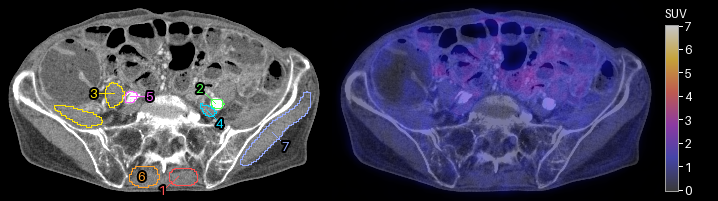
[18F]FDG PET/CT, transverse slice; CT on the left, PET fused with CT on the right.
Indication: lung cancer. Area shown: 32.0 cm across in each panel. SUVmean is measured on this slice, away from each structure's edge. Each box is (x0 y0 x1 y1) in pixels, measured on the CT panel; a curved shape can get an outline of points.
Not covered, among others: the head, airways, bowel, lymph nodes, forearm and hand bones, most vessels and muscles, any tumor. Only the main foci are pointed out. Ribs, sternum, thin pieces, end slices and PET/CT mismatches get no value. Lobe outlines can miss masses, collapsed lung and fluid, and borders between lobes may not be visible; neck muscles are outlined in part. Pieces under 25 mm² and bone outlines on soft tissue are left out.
Pelvis.
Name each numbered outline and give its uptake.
1: left paraspinal muscles, mean SUV 0.7
2: left iliac artery
3: right psoas and iliacus, mean SUV 1.2
4: left iliac vein
5: right iliac artery
6: right paraspinal muscles, mean SUV 0.8
7: left gluteus medius, mean SUV 0.7
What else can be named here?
Right iliac vein: (123 105 136 113)
Right gluteus medius: outline 23,108 33,109 67,132 84,148 90,162 80,164 49,141 29,121; mean SUV 0.6
Left iliacus muscle: outline 283,77 287,79 284,95 270,111 247,125 237,125 232,121 238,112 271,97; mean SUV 1.2
Left psoas muscle: (214 79 236 102); mean SUV 1.6
Left iliac bone: outline 299,57 307,60 308,67 299,77 293,102 266,121 248,140 221,182 206,187 203,176 206,163 223,144 229,129 250,128 279,104 288,87 291,60; mean SUV 0.8
Right iliac bone: outline 25,69 33,71 37,95 58,116 77,128 101,128 110,155 116,157 124,168 121,187 103,181 85,145 64,125 15,98 15,77; mean SUV 0.8
Sacrum: (102 111 227 171); mean SUV 0.7
Vertebra: (155 96 185 107)